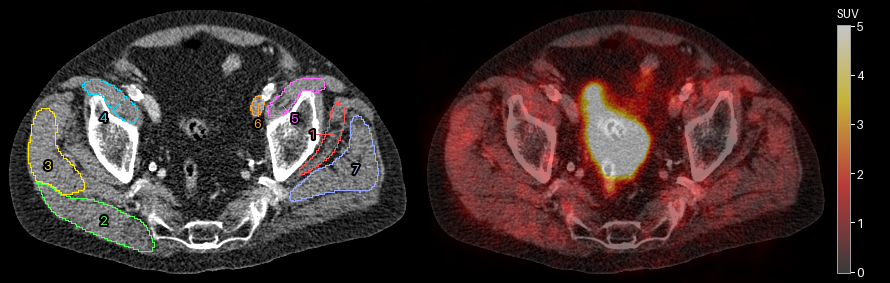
PET/CT with FDG, transverse slice; left: CT; right: fused PET/CT.
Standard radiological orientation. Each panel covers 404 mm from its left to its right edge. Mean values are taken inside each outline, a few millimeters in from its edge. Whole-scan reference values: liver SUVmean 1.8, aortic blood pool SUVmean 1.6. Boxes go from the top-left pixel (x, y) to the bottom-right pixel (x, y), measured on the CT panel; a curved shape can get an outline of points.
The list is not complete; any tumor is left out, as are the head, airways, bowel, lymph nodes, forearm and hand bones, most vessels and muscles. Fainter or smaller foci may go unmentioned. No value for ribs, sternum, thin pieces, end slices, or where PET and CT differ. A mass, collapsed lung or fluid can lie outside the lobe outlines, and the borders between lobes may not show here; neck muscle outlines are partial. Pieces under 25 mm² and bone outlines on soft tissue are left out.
Pelvis.
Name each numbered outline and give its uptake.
1: left gluteus minimus, SUVmean 0.7
2: right gluteus maximus, SUVmean 0.9
3: right gluteus medius, SUVmean 1.0
4: right iliopsoas, SUVmean 1.1
5: left iliopsoas, SUVmean 1.1
6: left external iliac or femoral vein
7: left gluteus medius, SUVmean 0.8
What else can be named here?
Left external iliac or femoral artery: (262, 84) to (275, 100)
Right external iliac or femoral artery: (127, 85) to (141, 100)
Right external iliac vein: (142, 95) to (158, 118)
Left gluteus maximus: outline (361, 191) (371, 191) (372, 197) (357, 211) (296, 227) (269, 240) (258, 238) (262, 228) (305, 205) (330, 196); SUVmean 0.7
Right gluteus minimus: outline (65, 102) (69, 102) (74, 111) (84, 146) (100, 162) (107, 175) (84, 169) (68, 154) (59, 121) (59, 110); SUVmean 0.8
Left hip bone: (267, 91) to (318, 192); SUVmean 0.4
Left ilium: (255, 198) to (266, 220)
Right ilium: (88, 95) to (138, 183); SUVmean 0.8
Sacrum: (150, 204) to (257, 249); SUVmean 0.4
Further areas of uptake in the abdomen or pelvis: (166, 85) to (230, 176); peak above SUV 5, the top of the scale.